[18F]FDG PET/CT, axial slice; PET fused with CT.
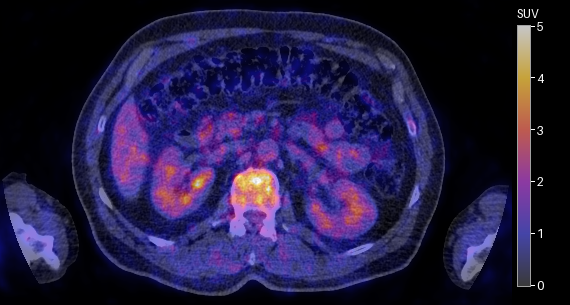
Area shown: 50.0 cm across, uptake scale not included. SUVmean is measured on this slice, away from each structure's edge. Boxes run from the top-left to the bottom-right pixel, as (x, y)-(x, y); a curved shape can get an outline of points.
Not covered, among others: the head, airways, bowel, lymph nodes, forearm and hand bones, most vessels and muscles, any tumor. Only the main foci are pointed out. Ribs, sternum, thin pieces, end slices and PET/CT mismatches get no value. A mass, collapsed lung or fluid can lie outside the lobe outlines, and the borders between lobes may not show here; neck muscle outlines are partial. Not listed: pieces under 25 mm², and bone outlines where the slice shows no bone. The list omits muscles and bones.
Abdominal level.
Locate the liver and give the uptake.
At (111, 96)-(146, 200); SUVmean about 1.9.
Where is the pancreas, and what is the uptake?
At (212, 113)-(253, 138); SUVmean about 1.6.
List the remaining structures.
Inferior vena cava: (220, 141)-(240, 152)
Right kidney: (151, 147)-(214, 218); SUVmean about 2.3
Aorta: (257, 139)-(279, 160); SUVmean about 1.6
Left kidney: (304, 179)-(377, 238); SUVmean about 2.1
Increased uptake in or close to the right kidney lies at (194, 180)-(201, 186); peak over SUV 5, where the scale ends.